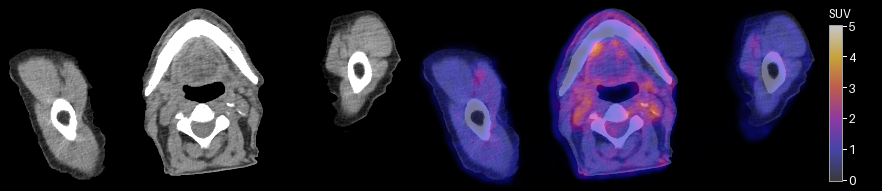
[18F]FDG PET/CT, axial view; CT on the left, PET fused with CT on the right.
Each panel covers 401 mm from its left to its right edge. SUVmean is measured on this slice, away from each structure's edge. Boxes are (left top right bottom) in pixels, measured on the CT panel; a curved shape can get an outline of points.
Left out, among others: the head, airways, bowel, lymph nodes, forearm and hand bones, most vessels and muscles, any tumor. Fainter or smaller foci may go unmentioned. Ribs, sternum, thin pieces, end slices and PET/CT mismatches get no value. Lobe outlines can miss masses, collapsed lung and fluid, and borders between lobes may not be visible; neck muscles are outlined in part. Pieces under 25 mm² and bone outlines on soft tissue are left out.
Level of the middle cervical spine.
Structures:
Left humerus: (348 50 370 92); SUVmean about 0.5
Right humerus: (51 98 75 139); SUVmean about 0.4
Cervical vertebrae (parts of two levels): outline 200,104 206,105 213,116 189,122 195,136 208,137 217,120 227,123 206,146 181,130 178,126 180,119 176,117 181,113 188,119 and (218 116 227 122); SUVmean about 1.2